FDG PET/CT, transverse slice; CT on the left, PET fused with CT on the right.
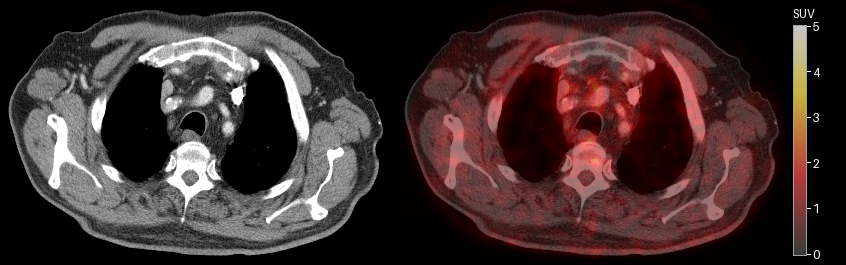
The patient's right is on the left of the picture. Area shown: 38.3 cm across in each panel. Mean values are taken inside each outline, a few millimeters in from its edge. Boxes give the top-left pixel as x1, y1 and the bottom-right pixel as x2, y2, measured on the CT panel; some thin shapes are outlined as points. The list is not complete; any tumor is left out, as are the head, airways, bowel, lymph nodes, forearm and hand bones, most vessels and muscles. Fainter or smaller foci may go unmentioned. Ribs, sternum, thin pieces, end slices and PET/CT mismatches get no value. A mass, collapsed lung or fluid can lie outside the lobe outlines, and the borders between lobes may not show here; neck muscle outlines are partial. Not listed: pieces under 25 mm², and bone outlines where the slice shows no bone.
Thoracic level.
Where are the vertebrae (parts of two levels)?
At x1=176 y1=141 x2=209 y2=157 and outline 179,160 203,163 204,174 213,184 207,190 204,188 194,193 186,203 184,192 165,180 174,174.
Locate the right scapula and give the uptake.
Outline 52,114 65,121 69,151 102,188 87,172 68,162 59,169 59,185 50,185 57,139 47,122; SUVmean about 0.9.
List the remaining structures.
Right upper lobe: x1=102 y1=67 x2=175 y2=179; SUVmean about 0.4
Right deep back muscles: x1=147 y1=186 x2=181 y2=214; SUVmean about 0.6
Left ribs: outline 265,50 277,55 294,83 306,118 307,136 304,140 299,136 291,114 284,78 and x1=251 y1=58 x2=258 y2=68 and x1=208 y1=162 x2=218 y2=179 and x1=264 y1=180 x2=290 y2=197
Right ribs: x1=139 y1=46 x2=160 y2=62 and x1=93 y1=100 x2=104 y2=131 and x1=166 y1=157 x2=174 y2=170 and x1=102 y1=166 x2=120 y2=180
Left clavicle: x1=225 y1=72 x2=232 y2=80
Left deep back muscles: x1=191 y1=192 x2=226 y2=222; SUVmean about 0.7
Left scapula: outline 337,148 341,148 343,153 333,161 330,178 317,197 326,214 314,219 309,206 300,202 290,205 267,222 266,217 298,199 310,198 318,190 329,172 327,152; SUVmean about 0.8
Left upper lobe: x1=222 y1=67 x2=295 y2=193; SUVmean about 0.4
Sternum: x1=171 y1=36 x2=236 y2=65